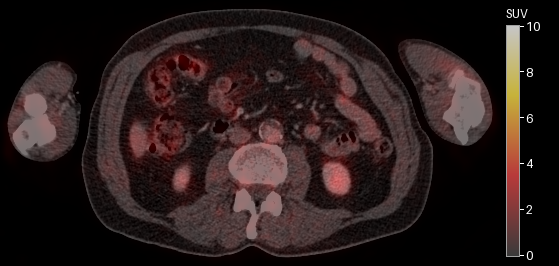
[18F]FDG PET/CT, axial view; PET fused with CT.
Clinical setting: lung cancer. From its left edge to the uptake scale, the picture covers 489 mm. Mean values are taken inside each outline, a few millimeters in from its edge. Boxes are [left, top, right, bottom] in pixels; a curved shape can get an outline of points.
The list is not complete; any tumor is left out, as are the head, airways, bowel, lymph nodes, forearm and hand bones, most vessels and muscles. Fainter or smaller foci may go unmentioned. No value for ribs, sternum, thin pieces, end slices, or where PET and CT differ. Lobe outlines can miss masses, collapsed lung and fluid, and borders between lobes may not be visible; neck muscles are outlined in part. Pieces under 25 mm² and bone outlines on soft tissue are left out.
Abdomen.
| Structure | Location | Uptake |
|---|---|---|
| left kidney | [323, 162, 350, 193] | SUVmean about 2.2 |
| right kidney | [174, 165, 190, 190] | - |
| liver | [129, 122, 146, 156] | SUVmean about 1.5 |
| aorta | [260, 125, 282, 141] | SUVmean about 1.3 |
| inferior vena cava | [229, 128, 250, 143] | SUVmean about 1.0 |
| left deep back muscles | [261, 207, 331, 244] | SUVmean about 0.6 |
| right deep back muscles | [180, 204, 245, 244] | SUVmean about 0.5 |
| left psoas | [284, 147, 308, 197] | SUVmean about 0.7 |
| right psoas | [206, 150, 230, 190] | SUVmean about 0.8 |
| left humerus | [444, 76, 481, 143] | SUVmean about 0.5 |
| right humerus | [37, 129, 55, 146] | - |
| vertebrae (parts of two levels) | [229, 144, 287, 184] and [234, 188, 250, 210] and [268, 191, 280, 215] and [241, 198, 256, 238] and [261, 199, 273, 210] | SUVmean about 1.1 |